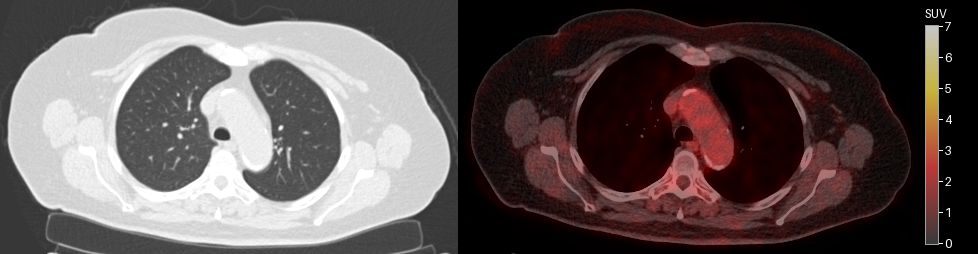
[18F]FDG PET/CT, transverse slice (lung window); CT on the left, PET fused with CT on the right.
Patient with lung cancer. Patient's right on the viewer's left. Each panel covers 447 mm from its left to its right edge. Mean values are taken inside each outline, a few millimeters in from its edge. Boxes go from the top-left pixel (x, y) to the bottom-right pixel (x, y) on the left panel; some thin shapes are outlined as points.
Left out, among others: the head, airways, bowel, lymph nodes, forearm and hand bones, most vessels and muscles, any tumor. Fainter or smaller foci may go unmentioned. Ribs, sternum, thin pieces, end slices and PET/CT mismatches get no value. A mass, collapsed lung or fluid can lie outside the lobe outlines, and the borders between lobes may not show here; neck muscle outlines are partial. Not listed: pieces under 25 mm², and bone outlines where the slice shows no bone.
The slice passes through the chest.
Left lower lobe at outline (243, 176) (274, 190) (302, 196) (290, 201) (274, 201) (252, 189). The right lower lobe is at outline (202, 170) (201, 175) (179, 189) (152, 189) (161, 183) (173, 182). The left upper lobe is at (243, 60) to (339, 195), SUVmean 0.4. The right upper lobe is at (115, 45) to (230, 187), SUVmean 0.5. The aorta is at (218, 93) to (271, 167), SUVmean 2.0. Left deep back muscles, (223, 199) to (253, 218), SUVmean 1.1. The right deep back muscles are at (186, 194) to (214, 213), SUVmean 1.1. The left scapula is at outline (361, 169) (371, 170) (372, 174) (369, 177) (360, 179) (355, 184) (351, 194) (343, 202) (332, 208) (321, 219) (320, 223) (315, 223) (330, 207) (349, 193) (357, 173). Right scapula: outline (80, 146) (94, 149) (100, 176) (131, 209) (123, 209) (118, 196) (101, 182) (92, 158) (81, 153). Sternum: (219, 45) to (247, 65). Vertebrae (parts of two levels): (217, 151) to (227, 155) and outline (228, 153) (234, 160) (233, 182) (248, 194) (251, 201) (245, 202) (234, 195) (217, 196) (211, 192) (191, 198) (189, 193) (211, 178) (212, 159) (216, 156) (220, 163) (224, 163) and (215, 208) to (221, 218). Right ribs at (114, 68) to (140, 112) and (109, 148) to (120, 173) and outline (206, 170) (206, 179) (191, 189) (185, 198) (155, 201) (138, 192) (138, 188) (157, 193) (181, 190) (195, 182). Left ribs: (328, 90) to (342, 122) and (339, 148) to (350, 172) and (236, 174) to (257, 199) and outline (323, 188) (327, 189) (308, 206) (294, 210) (285, 209) (290, 207) (292, 203) (304, 199).